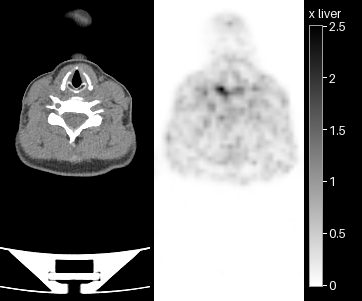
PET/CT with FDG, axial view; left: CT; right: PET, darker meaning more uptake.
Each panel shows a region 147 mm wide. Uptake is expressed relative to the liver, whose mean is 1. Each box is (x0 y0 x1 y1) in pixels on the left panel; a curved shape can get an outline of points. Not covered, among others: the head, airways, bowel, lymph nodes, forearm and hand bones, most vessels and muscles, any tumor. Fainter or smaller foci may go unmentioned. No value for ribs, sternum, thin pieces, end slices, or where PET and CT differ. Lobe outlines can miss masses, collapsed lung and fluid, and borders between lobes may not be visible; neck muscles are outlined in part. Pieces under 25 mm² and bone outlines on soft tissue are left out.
Level of the lower cervical spine.
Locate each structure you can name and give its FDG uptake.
On this slice:
- Left deep back muscles (part): (79 135 101 154); mean uptake 0.4 times the liver's
- Right deep back muscles (part): (44 132 66 153); mean uptake 0.3 times the liver's
- Cervical vertebrae (parts of two levels): (47 95 101 114) and (49 112 63 122) and (87 115 101 122) and (52 122 98 139)
Focal uptake in the lower neck, near the midline, next to the spine, at (62 86 74 96): peak over 2.5 x liver, where the scale ends.